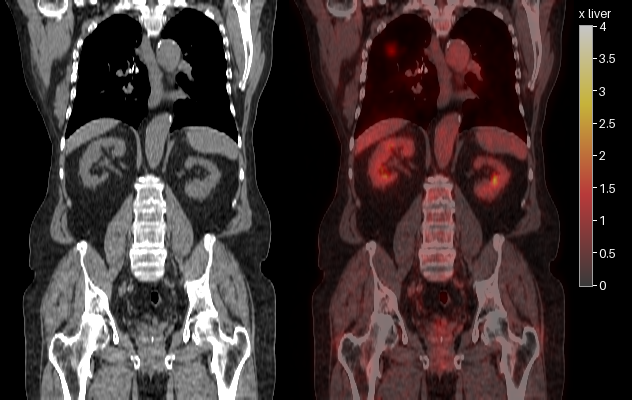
[18F]FDG PET/CT, coronal reformat; left: CT; right: fused PET/CT.
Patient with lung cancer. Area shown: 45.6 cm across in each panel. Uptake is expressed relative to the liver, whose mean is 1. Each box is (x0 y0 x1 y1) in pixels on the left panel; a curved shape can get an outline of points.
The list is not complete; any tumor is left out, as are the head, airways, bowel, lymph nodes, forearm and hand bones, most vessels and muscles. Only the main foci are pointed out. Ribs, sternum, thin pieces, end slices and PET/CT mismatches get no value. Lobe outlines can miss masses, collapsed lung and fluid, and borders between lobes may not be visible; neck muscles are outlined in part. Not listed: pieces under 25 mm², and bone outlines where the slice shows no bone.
The plane lies in the middle of the trunk.
Left kidney, (185 156 220 199), mean uptake 1.1 times the liver's. Right kidney (79 137 125 186): mean uptake 1.1 times the liver's. The liver is at (66 119 117 152), here 1.0 times the whole liver's mean. Left lower lobe (171 69 236 140): mean uptake 0.3 times the liver's. Right lower lobe, (65 41 148 136), mean uptake 0.3 times the liver's. Left upper lobe (162 9 225 77): mean uptake 0.2 times the liver's. Right upper lobe (86 16 140 65): mean uptake 0.2 times the liver's. Spleen, (186 128 237 158), mean uptake 0.7 times the liver's. The aorta is at (145 112 171 168) and (156 41 180 68), mean uptake 0.8 times the liver's. Right iliac vein at (120 284 124 293). Pulmonary artery: (177 62 190 74). The left gluteus medius is at (214 244 247 324), mean uptake 0.3 times the liver's. Right gluteus medius (42 250 77 340): mean uptake 0.4 times the liver's. Left gluteus minimus outline 210,278 215,278 220,302 225,311 228,312 230,319 228,324 218,315 215,308 215,303 210,293: mean uptake 0.4 times the liver's. The right gluteus minimus is at outline 78,278 82,278 83,281 83,311 77,324 71,330 67,330 66,333 61,333 62,328 68,324 73,315 75,284, mean uptake 0.4 times the liver's. Left iliopsoas, (166 191 205 280), mean uptake 0.2 times the liver's. Right iliopsoas, (86 197 131 293), mean uptake 0.3 times the liver's. Left ilium and acetabulum (183 234 217 343): mean uptake 0.3 times the liver's. The left inferior pubic (ischiopubic) ramus is at (164 353 174 368). The right ilium and acetabulum are at outline 81,241 85,244 84,258 88,277 105,294 107,308 113,319 118,343 114,343 113,334 110,330 105,330 102,324 89,324 88,321 84,321 85,278 81,268 81,256 77,249 77,244 80,244, mean uptake 0.3 times the liver's. The right inferior pubic (ischiopubic) ramus is at (130 356 139 368). The sacrum is at (135 269 162 280), mean uptake 0.6 times the liver's. Right clavicle: (90 0 96 2). Left femur, (195 316 250 399), mean uptake 0.2 times the liver's. Right femur, (49 319 108 399), mean uptake 0.3 times the liver's. The right humerus is at (38 0 67 18), mean uptake 0.2 times the liver's. Left scapula, (232 0 252 90), mean uptake 0.4 times the liver's. The right scapula is at (75 0 82 5). The vertebrae (parts of 7 levels) are at (125 0 177 18) and (144 19 161 33) and (139 175 157 180) and (135 184 165 205) and (133 209 165 227) and (133 228 163 246) and (130 250 165 268), mean uptake 0.7 times the liver's. Right ribs at (114 0 129 11) and (88 22 96 30) and (78 41 81 46) and (73 50 77 58) and (73 62 77 71) and (71 72 75 83) and (71 87 74 99) and (66 109 70 118) and (61 137 63 149) and (60 169 62 177). The left ribs are at (175 0 186 5) and (205 9 213 18) and (220 25 224 33) and (223 37 228 46) and (225 53 229 58) and (226 69 231 77) and (226 84 230 93) and (230 103 234 115) and (237 137 240 146) and (240 169 243 180) and (232 200 235 205).
On PET there is increased uptake at (204 175 206 183), in or next to the left kidney (peak uptake 2.4 times the liver's mean).
There is a focus of increased uptake in the right lung field (peak uptake 1.5 times the liver's mean), at (101 50 104 52).